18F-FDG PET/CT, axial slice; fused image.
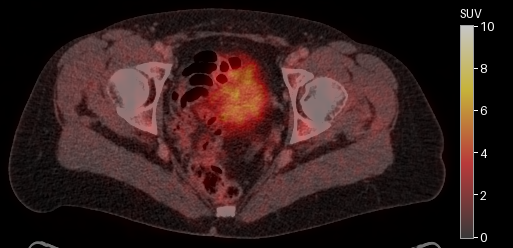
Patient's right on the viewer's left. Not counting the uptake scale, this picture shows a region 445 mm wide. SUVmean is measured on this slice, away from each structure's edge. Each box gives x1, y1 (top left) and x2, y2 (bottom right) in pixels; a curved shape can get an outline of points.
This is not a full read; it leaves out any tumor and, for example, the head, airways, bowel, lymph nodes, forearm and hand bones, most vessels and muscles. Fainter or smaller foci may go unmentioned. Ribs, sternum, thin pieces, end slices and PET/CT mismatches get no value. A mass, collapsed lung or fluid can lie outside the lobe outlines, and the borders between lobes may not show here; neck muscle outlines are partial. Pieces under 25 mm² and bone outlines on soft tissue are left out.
Pelvis.
[{"structure": "urinary bladder", "location": "x1=224 y1=80 x2=264 y2=120", "uptake": "peak SUV 5.9 in this picture"}, {"structure": "left external iliac or femoral artery", "location": "x1=299 y1=48 x2=308 y2=56"}, {"structure": "right external iliac or femoral artery", "location": "x1=155 y1=42 x2=163 y2=50"}, {"structure": "left external iliac or femoral vein", "location": "x1=285 y1=52 x2=298 y2=65"}, {"structure": "right external iliac or femoral vein", "location": "x1=161 y1=48 x2=171 y2=59"}, {"structure": "left gluteus maximus", "location": "outline 379,134 385,137 389,146 389,161 385,167 316,188 258,218 245,215 250,200 265,183 301,163", "uptake": "SUVmean 0.9"}, {"structure": "right gluteus maximus", "location": "outline 68,125 89,129 105,142 171,172 191,189 200,203 200,212 185,215 123,179 70,164 62,153 62,134", "uptake": "SUVmean 0.8"}, {"structure": "left gluteus medius", "location": "x1=356 y1=123 x2=377 y2=136 and x1=372 y1=94 x2=381 y2=107"}, {"structure": "right gluteus medius", "location": "x1=56 y1=57 x2=86 y2=122", "uptake": "SUVmean 1.1"}, {"structure": "left gluteus minimus", "location": "outline 359,77 365,83 363,108 360,115 344,128 342,126 355,105"}, {"structure": "right gluteus minimus", "location": "x1=85 y1=80 x2=117 y2=122", "uptake": "SUVmean 1.3"}, {"structure": "left iliopsoas", "location": "x1=302 y1=46 x2=343 y2=71", "uptake": "SUVmean 1.1"}, {"structure": "right iliopsoas", "location": "x1=116 y1=34 x2=155 y2=61", "uptake": "SUVmean 1.1"}, {"structure": "left hip bone around the acetabulum", "location": "x1=281 y1=68 x2=329 y2=142", "uptake": "SUVmean 1.8"}, {"structure": "right ilium and acetabulum", "location": "x1=118 y1=62 x2=171 y2=133", "uptake": "SUVmean 1.5"}, {"structure": "coccyx or lowest sacrum", "location": "x1=216 y1=206 x2=234 y2=216"}, {"structure": "left femur", "location": "x1=300 y1=76 x2=347 y2=122", "uptake": "SUVmean 0.7"}, {"structure": "right femur", "location": "x1=107 y1=66 x2=148 y2=110", "uptake": "SUVmean 0.8"}]
Increased uptake in or close to the urinary bladder lies at x1=220 y1=65 x2=262 y2=122; peak SUV 5.9 in this picture.